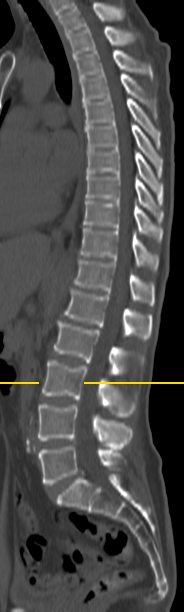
The yellow line on this side view shows where the following axial slice lies.
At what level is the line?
The line runs through the body of L3.
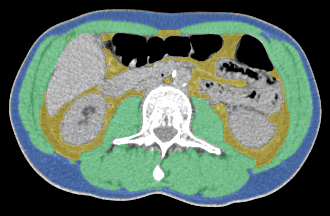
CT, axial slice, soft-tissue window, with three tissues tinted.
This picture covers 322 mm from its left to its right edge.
Tissue areas on this L3 slice:
Blue: subcutaneous fat, 76 cm²
Green: skeletal muscle, 158 cm²
Yellow: visceral fat, 54 cm²